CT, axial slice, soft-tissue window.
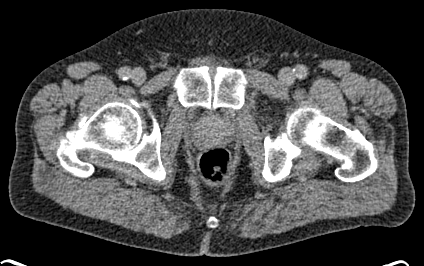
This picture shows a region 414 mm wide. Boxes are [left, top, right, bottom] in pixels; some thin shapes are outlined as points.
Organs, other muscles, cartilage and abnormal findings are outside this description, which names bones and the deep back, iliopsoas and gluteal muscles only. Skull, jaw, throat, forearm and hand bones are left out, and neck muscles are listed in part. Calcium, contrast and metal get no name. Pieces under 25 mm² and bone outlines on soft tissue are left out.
Pelvic level.
[{"structure": "left ischium", "location": "[262, 135, 300, 182]"}, {"structure": "left pubic bone", "location": "[213, 67, 246, 109]"}, {"structure": "right acetabulum and ischium", "location": "[113, 115, 164, 180]"}, {"structure": "right pubic bone", "location": "[174, 67, 210, 106]"}, {"structure": "right acetabulum", "location": "[131, 101, 144, 106]"}, {"structure": "coccyx or lowest sacrum", "location": "[208, 216, 217, 226]"}, {"structure": "left femur", "location": "[286, 106, 377, 181]"}, {"structure": "right femur", "location": "[57, 102, 142, 176]"}, {"structure": "left gluteus maximus", "location": "[238, 179, 390, 235]"}, {"structure": "right gluteus maximus", "location": "[39, 172, 184, 235]"}, {"structure": "right gluteus medius", "location": "[37, 132, 56, 163]"}, {"structure": "left iliopsoas", "location": "[310, 79, 347, 120]"}, {"structure": "right iliopsoas", "location": "[84, 75, 116, 98]"}]